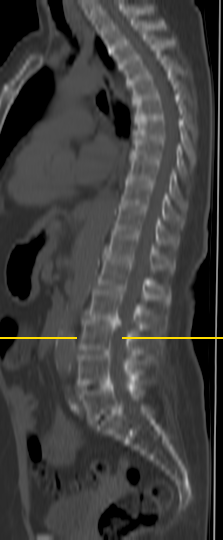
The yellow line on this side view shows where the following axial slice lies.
Level: L3.
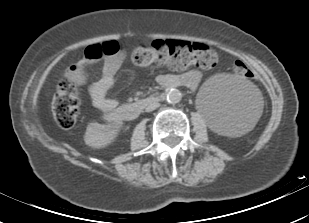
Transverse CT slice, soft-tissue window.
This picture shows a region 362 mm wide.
Tissue areas on this L3 slice:
Skeletal muscle: 89 cm², mean density -3 HU
Visceral fat: 121 cm²
Subcutaneous fat: 230 cm², mean density -103 HU